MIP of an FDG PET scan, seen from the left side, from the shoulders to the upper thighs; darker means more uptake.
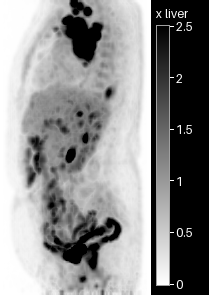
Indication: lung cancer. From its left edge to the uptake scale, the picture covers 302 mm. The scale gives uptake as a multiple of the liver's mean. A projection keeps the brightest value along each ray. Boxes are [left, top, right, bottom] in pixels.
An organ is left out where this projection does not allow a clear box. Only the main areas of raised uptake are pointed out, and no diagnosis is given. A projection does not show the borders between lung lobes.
Visible uptake, head to foot:
Heart: [32, 52, 90, 95]; peak uptake 1.1 times the liver's mean
Liver: [20, 84, 113, 185]; projected value about 1.1 x the liver's mean
Urinary bladder: [43, 242, 98, 270]; peak above 2.5 times the liver's mean, the top of the scale
Kidney region: [57, 102, 109, 175]; peak above 2.5 times the liver's mean, the top of the scale
Increased uptake at the level of the chest covers [60, 0, 104, 68] (peak above 2.5 times the liver's mean, the top of the scale). Focal uptake at the level of the lower chest or upper abdomen, at [104, 87, 113, 98]: peak above 2.5 times the liver's mean, the top of the scale. There is a focus of increased uptake at the level of the chest (peak uptake 1.8 times the liver's mean), at [53, 27, 59, 32].
Further increased uptake at [52, 227, 98, 248], [33, 154, 41, 173], [47, 197, 56, 210] and [28, 172, 35, 183] (brightest of these: peak above 2.5 times the liver's mean, the top of the scale) lies outside the named organs, though on this projection it may overlap them. There is also increased uptake at [95, 217, 121, 250] and [30, 137, 41, 150] on this projection (brightest of these: peak above 2.5 times the liver's mean, the top of the scale).